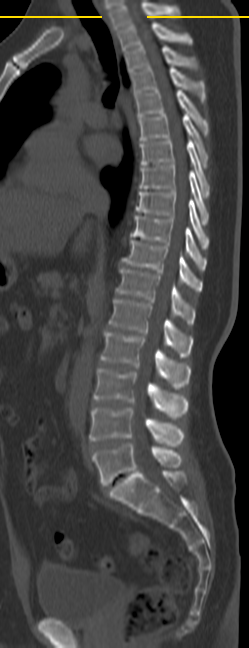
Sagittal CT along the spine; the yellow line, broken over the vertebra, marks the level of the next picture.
The line runs through the body of T1.
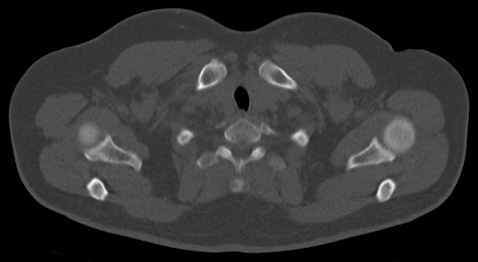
CT, axial slice, bone window.
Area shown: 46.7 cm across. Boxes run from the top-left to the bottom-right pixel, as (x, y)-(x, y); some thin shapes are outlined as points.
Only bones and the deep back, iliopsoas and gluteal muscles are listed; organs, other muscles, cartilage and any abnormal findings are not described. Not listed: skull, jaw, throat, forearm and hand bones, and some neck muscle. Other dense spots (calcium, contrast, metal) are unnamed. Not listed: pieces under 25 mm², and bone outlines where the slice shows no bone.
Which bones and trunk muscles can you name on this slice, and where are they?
[{"structure": "T1 vertebra", "location": "(225, 118)-(261, 142) and (220, 152)-(264, 174) and (229, 178)-(248, 191)"}, {"structure": "part of T2", "location": "(197, 146)-(230, 168) and (269, 157)-(284, 170) and (252, 147)-(264, 153)"}, {"structure": "left 1st rib", "location": "(290, 131)-(308, 145) and (265, 127)-(273, 133)"}, {"structure": "right 1st rib", "location": "(177, 129)-(194, 143)"}, {"structure": "left clavicle", "location": "(260, 62)-(298, 89)"}, {"structure": "right clavicle", "location": "(195, 60)-(225, 89)"}, {"structure": "left humerus", "location": "(379, 116)-(416, 155)"}, {"structure": "right humerus", "location": "(76, 120)-(105, 147)"}, {"structure": "left scapula", "location": "(346, 135)-(397, 170) and (376, 178)-(396, 201)"}, {"structure": "right scapula", "location": "(81, 132)-(141, 169) and (86, 177)-(107, 200)"}, {"structure": "left deep back muscles", "location": "(246, 164)-(275, 193)"}, {"structure": "right deep back muscles", "location": "(205, 161)-(233, 190)"}]